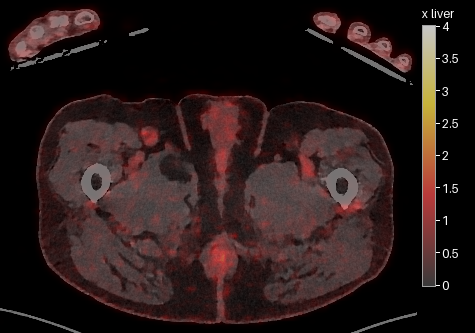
[18F]FDG PET/CT, axial slice; PET fused with CT.
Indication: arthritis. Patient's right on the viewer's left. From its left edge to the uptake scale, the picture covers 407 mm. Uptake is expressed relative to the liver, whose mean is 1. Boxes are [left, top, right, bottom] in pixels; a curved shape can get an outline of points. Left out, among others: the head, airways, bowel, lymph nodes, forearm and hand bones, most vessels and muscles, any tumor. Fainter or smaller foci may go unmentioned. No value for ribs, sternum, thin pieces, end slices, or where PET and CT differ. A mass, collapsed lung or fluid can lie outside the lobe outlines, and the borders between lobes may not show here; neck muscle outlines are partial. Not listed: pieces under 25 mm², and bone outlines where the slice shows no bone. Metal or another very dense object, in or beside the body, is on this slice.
Upper thighs.
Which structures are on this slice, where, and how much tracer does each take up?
Left gluteus maximus [272, 219, 368, 297]: mean uptake 0.2 times the liver's. Right gluteus maximus, [72, 221, 168, 301], mean uptake 0.2 times the liver's. Left femur, [326, 166, 358, 206], mean uptake 0.1 times the liver's. The right femur is at [81, 161, 110, 202], mean uptake 0.1 times the liver's.